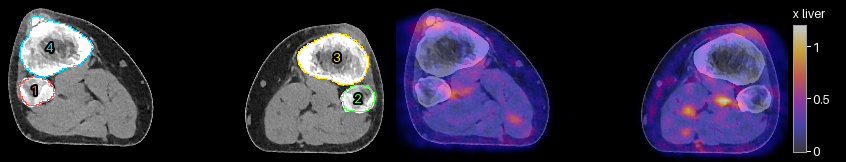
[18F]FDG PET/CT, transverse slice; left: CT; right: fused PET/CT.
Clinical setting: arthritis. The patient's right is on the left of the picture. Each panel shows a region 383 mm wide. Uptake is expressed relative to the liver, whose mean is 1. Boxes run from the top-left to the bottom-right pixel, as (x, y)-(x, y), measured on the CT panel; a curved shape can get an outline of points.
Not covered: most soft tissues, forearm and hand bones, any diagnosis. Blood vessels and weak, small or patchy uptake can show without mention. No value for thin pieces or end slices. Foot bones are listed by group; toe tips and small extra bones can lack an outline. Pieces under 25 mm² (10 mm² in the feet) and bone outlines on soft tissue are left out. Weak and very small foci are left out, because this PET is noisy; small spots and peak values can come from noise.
At or near the knees.
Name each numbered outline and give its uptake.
1: right fibula, about 0.3 x liver
2: left fibula, about 0.2 x liver
3: left tibia, about 0.1 x liver
4: right tibia, about 0.2 x liver